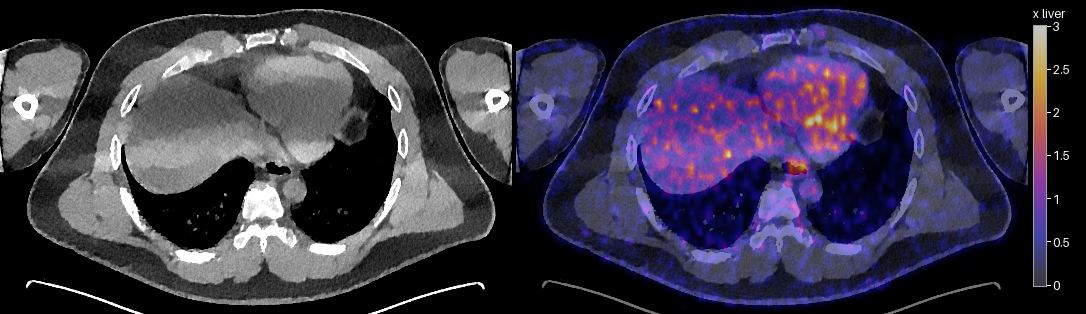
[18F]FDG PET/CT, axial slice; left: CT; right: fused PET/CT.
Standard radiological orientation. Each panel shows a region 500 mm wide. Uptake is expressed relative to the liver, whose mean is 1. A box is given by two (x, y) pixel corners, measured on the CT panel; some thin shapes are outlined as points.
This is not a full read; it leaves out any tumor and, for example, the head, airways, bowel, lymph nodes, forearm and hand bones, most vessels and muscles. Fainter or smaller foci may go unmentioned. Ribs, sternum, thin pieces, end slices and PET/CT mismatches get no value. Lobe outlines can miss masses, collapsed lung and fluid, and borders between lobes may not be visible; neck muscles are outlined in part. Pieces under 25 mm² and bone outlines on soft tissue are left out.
Lower chest and upper abdomen.
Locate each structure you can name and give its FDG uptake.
| Structure | Location | Uptake |
|---|---|---|
| liver | (126, 78)-(248, 190) | mean uptake on this slice 1.0 times the whole liver's mean |
| left lower lobe | (292, 139)-(397, 241) | mean uptake 0.3 times the liver's |
| right lower lobe | (124, 159)-(252, 249) | mean uptake 0.3 times the liver's |
| left upper lobe | (373, 93)-(397, 143) | - |
| myocardium | (280, 65)-(353, 161) | mean uptake 1.6 times the liver's |
| right atrium | (248, 123)-(265, 141) | - |
| left ventricle | (311, 73)-(344, 130) | mean uptake 1.4 times the liver's |
| right ventricle | (249, 56)-(325, 127) | mean uptake 1.1 times the liver's |
| aorta | (284, 178)-(306, 201) | mean uptake 0.9 times the liver's |
| inferior vena cava | (235, 138)-(263, 158) | mean uptake 1.1 times the liver's |
| left deep back muscles | (268, 239)-(320, 276) | mean uptake 0.2 times the liver's |
| right deep back muscles | (197, 239)-(259, 279) | mean uptake 0.2 times the liver's |
| left humerus | (487, 89)-(509, 111) | mean uptake 0.3 times the liver's |
| right humerus | (12, 93)-(37, 118) | mean uptake 0.4 times the liver's |
| sternum | (244, 33)-(276, 48) | - |
| vertebrae (parts of three levels) | (253, 182)-(266, 187) and (242, 193)-(283, 218) and (235, 227)-(294, 247) and (261, 241)-(266, 250) | - |
| right ribs | (161, 63)-(182, 78) and (121, 86)-(139, 116) and (111, 137)-(120, 170) and (121, 189)-(143, 230) and (178, 251)-(216, 262) | - |
| left ribs | (336, 49)-(368, 73) and (389, 88)-(400, 112) and (398, 131)-(407, 158) and (374, 180)-(399, 227) and (307, 243)-(342, 253) | - |
Focal uptake in the lower chest or upper abdomen, left of the midline, at (282, 166)-(289, 170): peak uptake 2.9 times the liver's mean.